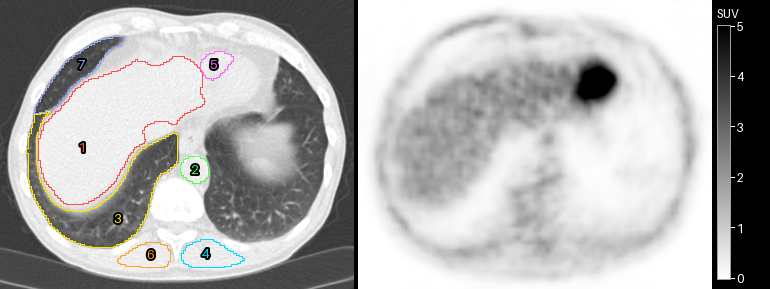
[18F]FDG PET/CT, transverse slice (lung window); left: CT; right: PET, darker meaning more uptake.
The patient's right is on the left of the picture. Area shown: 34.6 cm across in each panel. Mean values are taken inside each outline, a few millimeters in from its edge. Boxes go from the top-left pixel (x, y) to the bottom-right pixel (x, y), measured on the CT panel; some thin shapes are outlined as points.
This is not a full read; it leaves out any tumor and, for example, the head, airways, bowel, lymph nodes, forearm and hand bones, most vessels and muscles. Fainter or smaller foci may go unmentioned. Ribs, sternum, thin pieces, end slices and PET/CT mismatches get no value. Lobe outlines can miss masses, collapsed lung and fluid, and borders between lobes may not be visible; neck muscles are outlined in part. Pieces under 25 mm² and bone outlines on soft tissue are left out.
Lower chest and upper abdomen.
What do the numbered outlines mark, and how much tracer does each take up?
1: liver, SUVmean 1.9
2: aorta, SUVmean 1.1
3: right lower lobe, SUVmean 0.3
4: left deep back muscles, SUVmean 1.0
5: right ventricle, SUVmean 1.7
6: right deep back muscles, SUVmean 0.8
7: right middle lobe, SUVmean 0.3
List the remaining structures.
Left lower lobe: (203, 107) to (327, 241); SUVmean 0.3
Left upper lobe: (271, 58) to (322, 109); SUVmean 0.4
Myocardium: (221, 59) to (259, 104); peak above SUV 5, the top of the scale
Left ventricle: (240, 70) to (247, 77)
Inferior vena cava: (143, 122) to (173, 140); SUVmean 0.9
Vertebra: (152, 179) to (202, 221) and outline (160, 231) (167, 231) (175, 236) (188, 231) (194, 233) (194, 237) (182, 242) (175, 257) (172, 245) (158, 235)
Right ribs: (32, 85) to (43, 104) and (20, 133) to (27, 152) and (21, 174) to (30, 197) and (48, 227) to (68, 246) and (114, 239) to (136, 252)
Left ribs: (289, 48) to (304, 70) and (318, 88) to (328, 106) and (326, 127) to (334, 144) and (325, 165) to (330, 186) and (285, 219) to (308, 240) and (225, 239) to (247, 249)